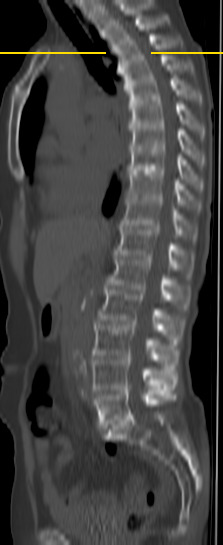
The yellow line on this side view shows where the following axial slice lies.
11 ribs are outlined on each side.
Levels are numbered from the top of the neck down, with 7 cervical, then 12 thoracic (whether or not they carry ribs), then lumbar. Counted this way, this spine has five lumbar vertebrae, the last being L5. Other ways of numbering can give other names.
Level: T4.
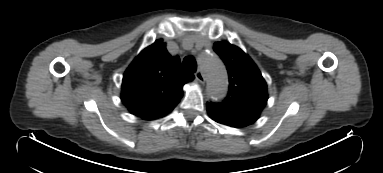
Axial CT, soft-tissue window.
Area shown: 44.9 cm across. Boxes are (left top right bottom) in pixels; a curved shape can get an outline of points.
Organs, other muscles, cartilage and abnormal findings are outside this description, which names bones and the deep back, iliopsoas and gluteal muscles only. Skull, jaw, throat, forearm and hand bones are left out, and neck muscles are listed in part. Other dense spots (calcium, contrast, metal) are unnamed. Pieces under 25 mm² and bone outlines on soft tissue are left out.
T4 vertebra: (181 86 202 110). Part of T5: (161 113 184 129) and (205 125 216 133) and (194 116 202 122). Left 1st rib: (229 33 245 51). Left 2nd rib at (262 73 270 84). The left 3rd rib is at (267 97 273 106). The left 4th rib is at (256 117 266 126). The left 5th rib is at (202 111 241 134). Right 1st rib at (138 32 155 53). The right 2nd rib is at (114 74 122 87). Right 3rd rib at (113 96 119 105). Right 4th rib at (123 113 135 121). The right 5th rib is at (149 109 177 128). Sternum at (171 17 211 31). Left clavicle at (203 20 224 38). Right clavicle: (158 21 175 36). The left humerus is at (318 52 337 71). The right humerus is at (50 57 69 76). Left scapula at outline 293,102 298,104 296,112 287,115 268,137 257,143 251,143 252,140 261,139 267,135 279,123. Right scapula at outline 89,100 94,101 103,123 120,137 132,142 132,146 105,128 98,115 86,107 85,102. Left deep back muscles: (193 127 216 145). Right deep back muscles at (161 126 185 143).